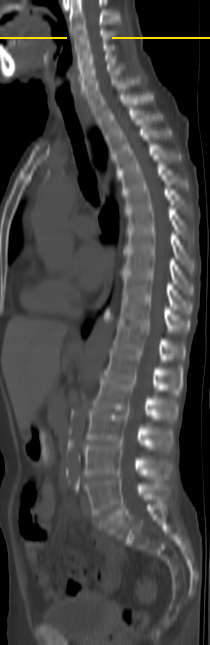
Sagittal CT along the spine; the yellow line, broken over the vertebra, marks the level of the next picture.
The line crosses the C3 vertebral body.
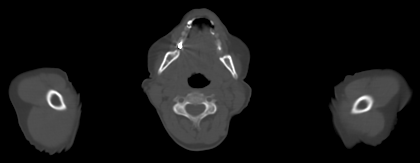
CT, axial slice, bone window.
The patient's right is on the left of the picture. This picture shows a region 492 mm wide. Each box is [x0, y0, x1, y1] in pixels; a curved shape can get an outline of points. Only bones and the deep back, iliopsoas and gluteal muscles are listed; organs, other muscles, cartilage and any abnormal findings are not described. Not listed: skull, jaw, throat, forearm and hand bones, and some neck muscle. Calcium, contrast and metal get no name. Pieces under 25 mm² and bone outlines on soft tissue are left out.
Labeled structures:
- C3 vertebra: [173, 92, 216, 128]
- Left humerus: [351, 94, 374, 113]
- Right humerus: [46, 89, 66, 110]